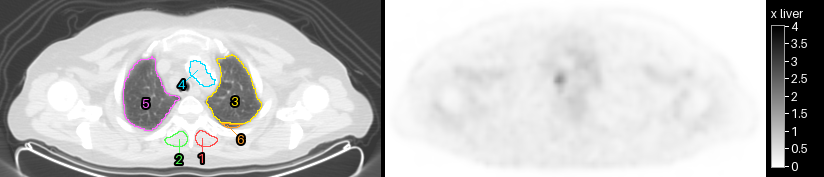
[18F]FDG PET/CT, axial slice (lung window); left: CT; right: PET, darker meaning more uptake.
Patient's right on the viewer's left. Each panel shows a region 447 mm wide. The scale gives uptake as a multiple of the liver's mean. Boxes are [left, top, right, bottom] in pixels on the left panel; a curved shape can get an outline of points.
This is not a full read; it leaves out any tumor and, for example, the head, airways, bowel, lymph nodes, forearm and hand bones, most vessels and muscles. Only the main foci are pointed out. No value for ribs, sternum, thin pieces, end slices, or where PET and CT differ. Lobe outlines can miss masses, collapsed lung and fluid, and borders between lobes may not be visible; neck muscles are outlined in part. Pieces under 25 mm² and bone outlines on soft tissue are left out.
The slice passes through the chest.
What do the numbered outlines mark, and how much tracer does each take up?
1: left deep back muscles, mean uptake 0.4 times the liver's
2: right deep back muscles, mean uptake 0.3 times the liver's
3: left upper lobe, mean uptake 0.2 times the liver's
4: aorta
5: right upper lobe, mean uptake 0.3 times the liver's
6: left lower lobe
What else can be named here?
Left humerus: [300, 84, 329, 116]; mean uptake 0.1 times the liver's
Right humerus: [47, 80, 78, 113]; mean uptake 0.2 times the liver's
Left scapula: [276, 101, 310, 147]; mean uptake 0.4 times the liver's
Right scapula: [66, 100, 101, 147]; mean uptake 0.4 times the liver's
Sternum: [163, 30, 210, 49]
Vertebrae (parts of two levels): [178, 96, 202, 113] and [197, 117, 204, 122] and [177, 118, 183, 121] and outline 176,120 188,125 205,122 204,125 198,126 195,129 192,135 191,146 189,146 188,132 183,127 177,125 175,123 and [204, 125, 215, 135] and [167, 127, 176, 135]
Right ribs: [115, 69, 124, 103] and [149, 114, 175, 139] and [118, 119, 132, 131]
Left ribs: [248, 63, 261, 92] and [259, 102, 269, 117] and outline 204,112 223,128 247,131 240,135 219,133 206,119
Focal uptake in the chest, right of the midline, at [171, 76, 177, 82]: peak uptake 1.7 times the liver's mean.